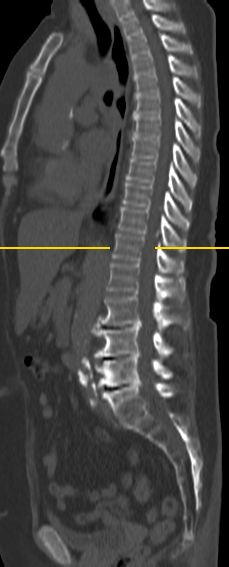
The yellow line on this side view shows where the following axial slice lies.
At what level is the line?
Level: T12.
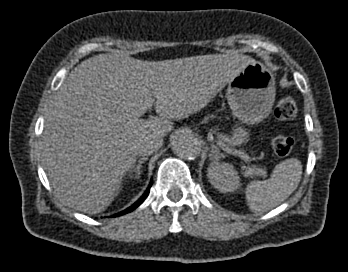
CT, axial slice, soft-tissue window.
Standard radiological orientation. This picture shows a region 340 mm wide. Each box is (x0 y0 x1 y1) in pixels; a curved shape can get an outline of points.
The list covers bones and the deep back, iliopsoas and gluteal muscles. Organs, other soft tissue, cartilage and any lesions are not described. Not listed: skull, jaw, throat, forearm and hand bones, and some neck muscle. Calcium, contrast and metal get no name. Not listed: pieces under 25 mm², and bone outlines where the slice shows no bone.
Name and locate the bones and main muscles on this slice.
Part of T11 at (170 212 181 231). The T12 vertebra is at (151 158 198 213). The left 8th rib is at (294 72 306 91). Left 9th rib at (305 115 312 129). The left 10th rib is at (308 150 315 172). Left 11th rib: (264 204 287 217). Left 12th rib at (194 186 210 206). Right 8th rib at (53 69 64 88). The right 9th rib is at (36 117 42 132). Right 10th rib: (39 166 49 188). Right 11th rib: (74 214 98 224). The right 12th rib is at (140 188 155 207). Left deep back muscles at (180 210 242 237). The right deep back muscles are at (110 212 169 239).